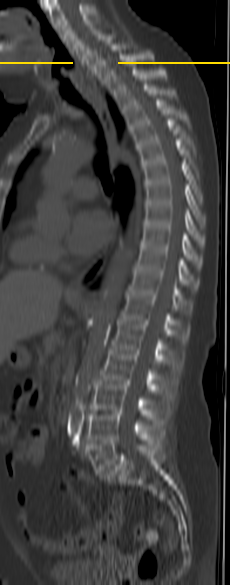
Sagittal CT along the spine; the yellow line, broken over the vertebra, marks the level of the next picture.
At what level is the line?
The line runs through the body of C6.
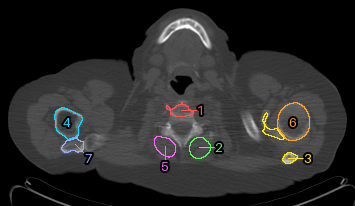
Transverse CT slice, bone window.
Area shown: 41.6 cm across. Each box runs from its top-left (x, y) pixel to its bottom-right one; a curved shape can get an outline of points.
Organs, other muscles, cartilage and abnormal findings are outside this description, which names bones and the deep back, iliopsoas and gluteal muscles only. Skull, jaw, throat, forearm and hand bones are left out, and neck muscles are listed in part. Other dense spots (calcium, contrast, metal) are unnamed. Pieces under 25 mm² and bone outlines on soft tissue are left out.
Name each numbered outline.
1: C6
2: left paraspinal muscles (part)
3: left scapula
4: right humerus
5: right paraspinal muscles (part)
6: left humerus
7: right scapula
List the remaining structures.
Part of C7: outline (190, 115) (196, 122) (209, 122) (203, 124) (199, 133) (186, 142) (184, 151) (172, 137) (161, 133) (161, 127) (155, 126) (158, 122) (168, 122) (172, 116)
Part of T1: (204, 132) to (213, 139)
Left clavicle: (244, 115) to (264, 140)
Right clavicle: (84, 135) to (103, 150)